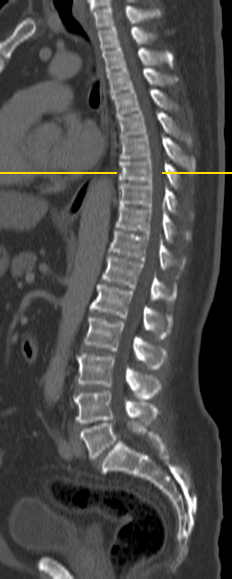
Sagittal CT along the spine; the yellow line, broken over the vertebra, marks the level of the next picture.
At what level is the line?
The slice is at T8.
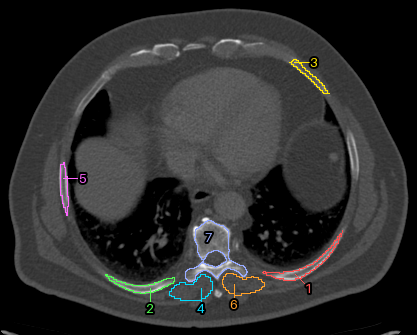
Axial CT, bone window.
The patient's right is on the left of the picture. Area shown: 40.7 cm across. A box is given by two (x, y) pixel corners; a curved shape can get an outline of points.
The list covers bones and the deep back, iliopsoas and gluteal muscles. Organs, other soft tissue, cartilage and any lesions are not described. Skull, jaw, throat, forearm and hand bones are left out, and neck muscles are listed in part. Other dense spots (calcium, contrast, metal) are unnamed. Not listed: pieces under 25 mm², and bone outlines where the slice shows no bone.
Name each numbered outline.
1: left rib 8
2: right rib 8
3: left rib 6
4: right paraspinal muscles
5: right rib 7
6: left paraspinal muscles
7: T8
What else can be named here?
Part of T7: (216, 290)-(221, 296)
Left rib 7: (346, 133)-(358, 179)
Right rib 6: outline (103, 73) (108, 78) (104, 80) (95, 95) (88, 100) (81, 112) (76, 116) (74, 115) (83, 97) (99, 81)